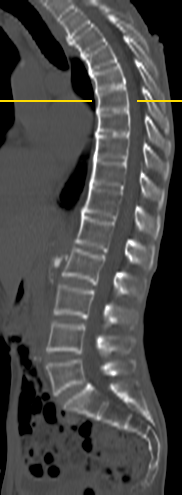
The yellow line on this side view shows where the following axial slice lies.
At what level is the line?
The line crosses the T8 vertebral body.
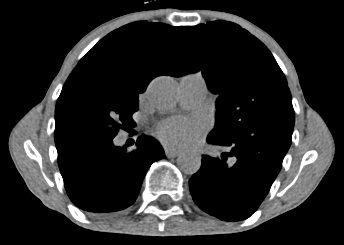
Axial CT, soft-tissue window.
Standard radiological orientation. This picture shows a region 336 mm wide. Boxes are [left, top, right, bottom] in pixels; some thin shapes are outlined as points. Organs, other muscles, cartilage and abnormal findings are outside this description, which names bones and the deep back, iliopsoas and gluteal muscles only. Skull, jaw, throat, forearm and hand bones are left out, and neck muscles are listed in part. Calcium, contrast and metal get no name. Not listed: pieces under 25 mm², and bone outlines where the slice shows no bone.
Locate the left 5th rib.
At [292, 131, 297, 144].
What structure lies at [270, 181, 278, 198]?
Left 7th rib.
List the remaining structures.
Right deep back muscles: [129, 214, 157, 230]
Right 8th rib: [69, 205, 88, 223]
Left 3rd rib: [273, 54, 286, 73]
Sternum: [169, 12, 200, 25]
Part of T7: [159, 222, 163, 229]
Right 7th rib: [55, 173, 63, 192]
Left scapula: [278, 150, 316, 195]
Right 9th rib: [139, 202, 145, 211]
Right 5th rib: [47, 119, 54, 133]
Right 3rd rib: [78, 39, 97, 58]
Left deep back muscles: [167, 218, 205, 232]
Right 4th rib: [53, 85, 61, 100]
Left 4th rib: [292, 99, 298, 112]
Left 6th rib: [283, 156, 291, 170]
Right scapula: [24, 140, 53, 185]
T8 vertebra: [144, 162, 181, 201] and [144, 207, 181, 218]
Left 8th rib: [241, 211, 260, 226]
Right 6th rib: [50, 147, 57, 161]